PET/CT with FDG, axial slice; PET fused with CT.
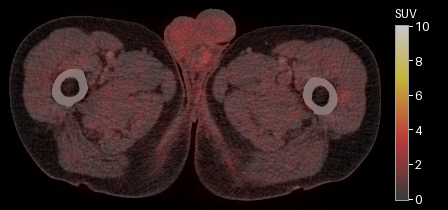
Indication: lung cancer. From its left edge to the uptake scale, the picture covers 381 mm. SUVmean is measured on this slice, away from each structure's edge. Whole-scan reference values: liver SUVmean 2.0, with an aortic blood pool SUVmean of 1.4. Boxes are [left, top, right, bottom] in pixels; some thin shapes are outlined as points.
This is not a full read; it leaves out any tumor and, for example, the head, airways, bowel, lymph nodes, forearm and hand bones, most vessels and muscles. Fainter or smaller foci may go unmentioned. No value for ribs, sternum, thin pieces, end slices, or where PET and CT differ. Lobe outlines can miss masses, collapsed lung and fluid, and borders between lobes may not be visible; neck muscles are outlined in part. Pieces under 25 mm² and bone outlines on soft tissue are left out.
Level of the upper thighs, below the pelvic bones.
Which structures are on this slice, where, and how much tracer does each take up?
[{"structure": "left gluteus maximus", "location": "[254, 129, 324, 179]", "uptake": "SUVmean 0.8"}, {"structure": "right gluteus maximus", "location": "[60, 129, 122, 174]", "uptake": "SUVmean 0.7"}, {"structure": "left femur", "location": "[303, 77, 337, 114]", "uptake": "SUVmean 0.5"}, {"structure": "right femur", "location": "[52, 68, 87, 106]", "uptake": "SUVmean 0.5"}]